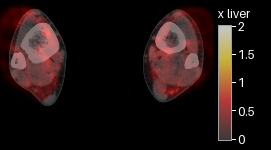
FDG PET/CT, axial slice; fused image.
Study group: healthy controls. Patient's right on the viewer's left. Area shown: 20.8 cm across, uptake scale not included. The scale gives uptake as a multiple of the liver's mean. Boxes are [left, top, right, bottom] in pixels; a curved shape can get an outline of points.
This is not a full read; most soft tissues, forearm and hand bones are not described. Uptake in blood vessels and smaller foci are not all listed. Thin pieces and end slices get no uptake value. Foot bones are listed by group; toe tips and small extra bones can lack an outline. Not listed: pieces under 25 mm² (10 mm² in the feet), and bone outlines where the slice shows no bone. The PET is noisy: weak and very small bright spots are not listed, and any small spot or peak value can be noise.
The slice passes through the lower legs.
Outlined structures:
- Left fibula: [184, 53, 198, 69]
- Right fibula: [11, 51, 25, 69]
- Left tibia: [155, 21, 185, 54]; about 0.2 x liver
- Right tibia: [21, 22, 58, 64]; about 0.3 x liver